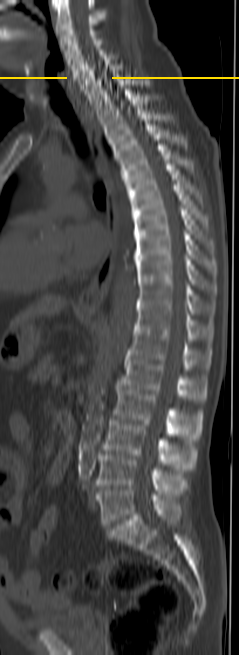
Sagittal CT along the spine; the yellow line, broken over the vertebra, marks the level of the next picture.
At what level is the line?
The line crosses the C6 vertebral body.
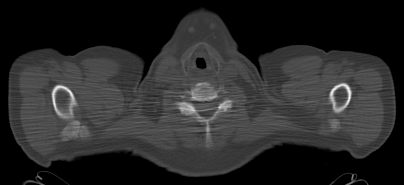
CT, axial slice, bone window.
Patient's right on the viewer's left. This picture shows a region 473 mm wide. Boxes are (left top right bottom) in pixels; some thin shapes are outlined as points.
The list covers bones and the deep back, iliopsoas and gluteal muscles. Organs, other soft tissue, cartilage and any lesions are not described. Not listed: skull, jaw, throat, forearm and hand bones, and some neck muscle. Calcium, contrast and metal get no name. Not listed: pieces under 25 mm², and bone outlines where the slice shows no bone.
C6 at (184 84 225 100) and (222 106 230 111) and (180 109 188 114). Part of C7 at outline 175,103 188,103 199,116 204,119 211,118 208,122 209,146 207,146 206,141 206,124 199,121 193,114 177,108 and (213 100 231 116). The right clavicle is at (80 127 87 135). The left humerus is at (329 82 351 112). Right humerus: (51 83 76 119). Left scapula: (332 121 337 127). The right scapula is at (63 121 80 136). Left paraspinal muscles (part) at (213 118 233 141). The right paraspinal muscles (part) are at (174 119 199 143).